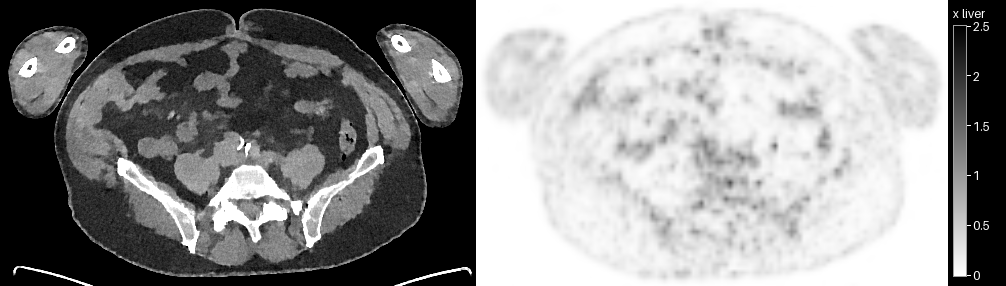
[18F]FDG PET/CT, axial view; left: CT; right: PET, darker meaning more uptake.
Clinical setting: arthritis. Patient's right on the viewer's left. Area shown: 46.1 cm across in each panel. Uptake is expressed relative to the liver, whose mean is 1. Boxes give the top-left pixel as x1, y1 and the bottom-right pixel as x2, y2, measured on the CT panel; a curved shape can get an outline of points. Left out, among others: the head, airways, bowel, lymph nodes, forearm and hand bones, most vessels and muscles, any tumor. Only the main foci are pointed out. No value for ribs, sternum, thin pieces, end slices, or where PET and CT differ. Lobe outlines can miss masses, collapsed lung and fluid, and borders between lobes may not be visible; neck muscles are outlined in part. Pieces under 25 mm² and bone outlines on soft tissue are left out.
Pelvis.
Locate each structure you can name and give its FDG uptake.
Left common iliac artery at x1=245 y1=142 x2=276 y2=161. Right common iliac artery, x1=223 y1=133 x2=244 y2=150, mean uptake 0.8 times the liver's. Left common iliac vein at x1=234 y1=153 x2=248 y2=162. Left iliac vein at x1=252 y1=157 x2=267 y2=164. Right common iliac vein x1=214 y1=142 x2=233 y2=166: mean uptake 0.7 times the liver's. Left deep back muscles, x1=262 y1=224 x2=301 y2=258, mean uptake 0.3 times the liver's. The right deep back muscles are at x1=202 y1=225 x2=248 y2=261, mean uptake 0.3 times the liver's. Left gluteus medius x1=323 y1=171 x2=376 y2=230: mean uptake 0.2 times the liver's. The right gluteus medius is at x1=123 y1=183 x2=176 y2=235, mean uptake 0.2 times the liver's. Left psoas, x1=279 y1=147 x2=321 y2=186, mean uptake 0.1 times the liver's. The left iliacus is at x1=316 y1=174 x2=339 y2=189. Right psoas x1=176 y1=154 x2=219 y2=190: mean uptake 0.2 times the liver's. Right iliacus: x1=145 y1=173 x2=176 y2=198. The left ilium is at outline 376,144 383,145 386,160 329,199 320,219 322,238 307,247 301,218 310,198 323,188 348,178 358,168 364,153, mean uptake 0.6 times the liver's. The right ilium is at outline 117,156 130,159 137,171 160,192 194,213 194,226 199,233 194,254 183,246 180,228 163,204 115,171, mean uptake 0.5 times the liver's. Sacrum: x1=290 y1=199 x2=305 y2=214. Vertebra x1=210 y1=167 x2=285 y2=203 and outline 230,208 247,221 256,224 260,235 256,243 250,237 249,231 234,221 229,221 226,229 218,229 221,219 and x1=261 y1=208 x2=282 y2=221: mean uptake 0.7 times the liver's.